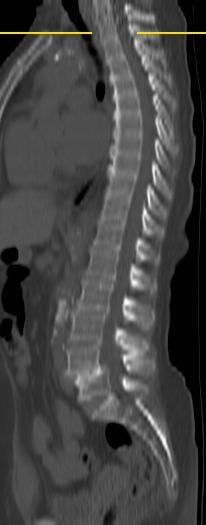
Sagittal CT along the spine; the yellow line, broken over the vertebra, marks the level of the next picture.
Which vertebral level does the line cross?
The line crosses the T2 vertebral body.
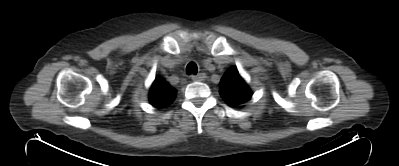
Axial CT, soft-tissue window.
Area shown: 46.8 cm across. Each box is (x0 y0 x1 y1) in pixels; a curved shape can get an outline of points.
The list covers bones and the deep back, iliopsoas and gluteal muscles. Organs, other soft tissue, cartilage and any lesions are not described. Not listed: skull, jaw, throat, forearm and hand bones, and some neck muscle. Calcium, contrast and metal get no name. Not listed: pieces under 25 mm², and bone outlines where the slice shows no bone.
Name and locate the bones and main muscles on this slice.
T2 vertebra at (185 82 209 98) and outline 211,100 215,103 206,109 201,116 201,131 199,132 196,117 182,105 187,102 196,108 200,108. Part of T3: (216 110 224 116). The left 1st rib is at (237 62 249 82). The left 2nd rib is at (251 90 261 102). Left 3rd rib at (226 106 248 116). Right 1st rib: (146 65 155 88). Right 2nd rib: (142 103 154 113). Sternum: (176 31 187 40). Left clavicle: (212 37 233 54) and (273 92 299 111). Right clavicle at (161 35 178 53) and (105 96 119 108). Left humerus: (305 71 339 111). Right humerus: (57 69 91 107). Left scapula: (307 118 329 129) and (287 80 300 102). Right scapula at (65 116 89 128) and (98 76 109 98). Left deep back muscles: (203 112 224 132). Right deep back muscles: (171 111 194 131).